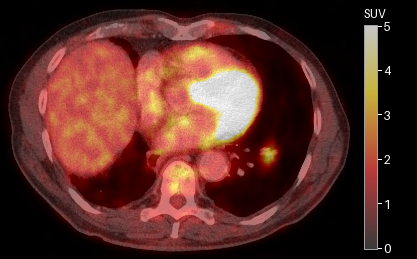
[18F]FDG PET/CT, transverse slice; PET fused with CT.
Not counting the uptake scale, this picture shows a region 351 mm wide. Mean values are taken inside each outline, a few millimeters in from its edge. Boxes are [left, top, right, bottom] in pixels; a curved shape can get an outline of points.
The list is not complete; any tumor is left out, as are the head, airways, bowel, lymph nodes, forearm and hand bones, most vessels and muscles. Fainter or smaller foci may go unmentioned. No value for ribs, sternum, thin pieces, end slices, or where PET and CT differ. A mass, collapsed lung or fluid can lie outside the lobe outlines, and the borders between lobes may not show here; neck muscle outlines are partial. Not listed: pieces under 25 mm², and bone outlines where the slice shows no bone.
Lower chest and upper abdomen.
Structures:
Liver: [48, 41, 135, 172]; mean SUV 2.1
Lower lobe of the left lung: [206, 126, 312, 215]; mean SUV 0.5, well below the liver
Lower lobe of the right lung: [71, 133, 155, 206]; mean SUV 0.8, well below the liver
Middle lobe of the right lung: [114, 39, 130, 49] and [129, 52, 136, 63]
Upper lobe of the left lung: [213, 35, 312, 131]; mean SUV 0.4, well below the liver
Heart muscle: outline 236,67 255,70 261,76 264,102 252,125 238,134 225,134 222,129 238,121 251,105 253,87 249,81 236,78 212,94 203,94 191,86 205,76; above the display maximum of SUV 5
Left atrium: [157, 112, 221, 149]; mean SUV 2.3, similar to the liver
Right atrium: [134, 56, 166, 128]; mean SUV 2.4, similar to the liver
Left ventricle: [186, 79, 252, 128]; above the display maximum of SUV 5
Right ventricle: [153, 44, 242, 85]; mean SUV 2.3, similar to the liver
Aorta: [199, 150, 227, 182] and [165, 87, 187, 109]; mean SUV 1.7, below the liver
Left paraspinal muscles: [182, 218, 230, 239]; mean SUV 0.9
Right paraspinal muscles: [120, 215, 170, 235]; mean SUV 0.9
Sternum: [170, 25, 196, 39]
Vertebrae (parts of two levels): [140, 161, 213, 223] and [173, 224, 178, 235]; mean SUV 2.5
Right ribs: [88, 30, 101, 38] and [48, 49, 64, 72] and [39, 92, 45, 114] and [43, 132, 51, 162] and [69, 189, 101, 212]
Left ribs: [302, 63, 315, 88] and [314, 110, 319, 134] and [294, 155, 310, 188] and [240, 207, 276, 223]